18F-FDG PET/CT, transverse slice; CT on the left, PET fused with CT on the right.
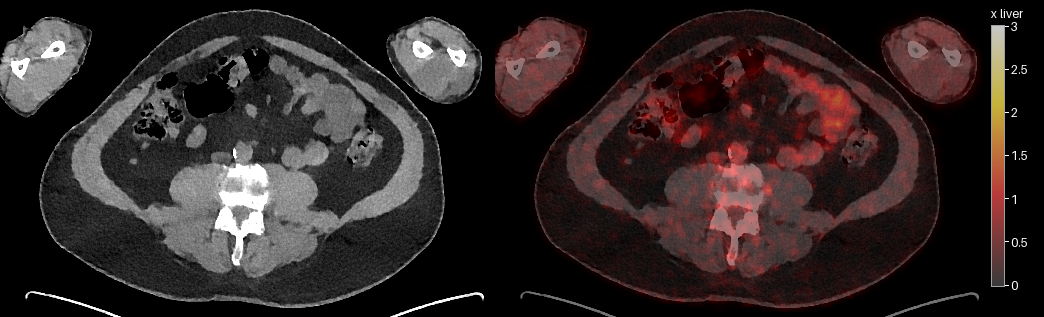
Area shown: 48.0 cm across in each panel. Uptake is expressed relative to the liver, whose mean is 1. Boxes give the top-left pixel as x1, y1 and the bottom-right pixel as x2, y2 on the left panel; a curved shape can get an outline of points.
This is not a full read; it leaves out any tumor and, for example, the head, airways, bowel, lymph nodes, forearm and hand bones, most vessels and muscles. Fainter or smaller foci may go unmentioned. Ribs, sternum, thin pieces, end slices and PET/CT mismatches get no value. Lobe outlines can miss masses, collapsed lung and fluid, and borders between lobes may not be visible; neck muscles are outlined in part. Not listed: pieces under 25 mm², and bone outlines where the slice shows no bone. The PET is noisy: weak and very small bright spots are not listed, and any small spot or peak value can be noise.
Abdominal level.
The aorta is at x1=233 y1=142 x2=252 y2=161, mean uptake 0.9 times the liver's. Inferior vena cava at x1=212 y1=153 x2=228 y2=161. Left deep back muscles x1=248 y1=223 x2=311 y2=273: mean uptake 0.2 times the liver's. Right deep back muscles, x1=167 y1=222 x2=230 y2=270, mean uptake 0.2 times the liver's. Left psoas, x1=271 y1=166 x2=314 y2=214, mean uptake 0.2 times the liver's. The right psoas is at x1=174 y1=165 x2=216 y2=210, mean uptake 0.2 times the liver's. Vertebrae (parts of two levels), x1=215 y1=165 x2=271 y2=233 and outline 227,219 234,220 235,233 242,230 245,220 251,219 257,225 257,233 241,234 241,256 238,264 232,261 235,233 221,230 221,225, mean uptake 0.5 times the liver's.